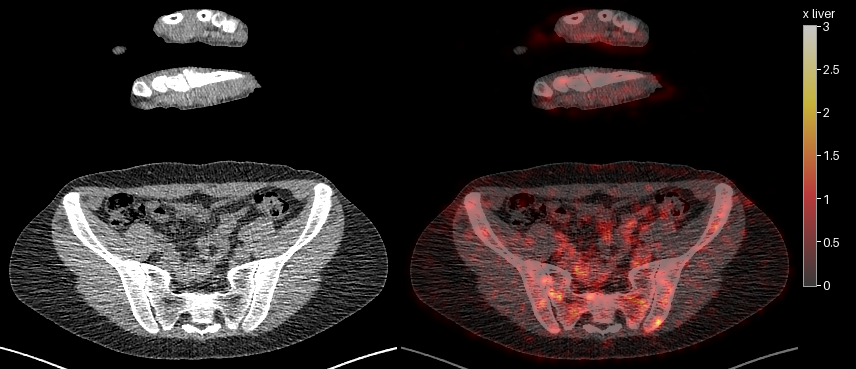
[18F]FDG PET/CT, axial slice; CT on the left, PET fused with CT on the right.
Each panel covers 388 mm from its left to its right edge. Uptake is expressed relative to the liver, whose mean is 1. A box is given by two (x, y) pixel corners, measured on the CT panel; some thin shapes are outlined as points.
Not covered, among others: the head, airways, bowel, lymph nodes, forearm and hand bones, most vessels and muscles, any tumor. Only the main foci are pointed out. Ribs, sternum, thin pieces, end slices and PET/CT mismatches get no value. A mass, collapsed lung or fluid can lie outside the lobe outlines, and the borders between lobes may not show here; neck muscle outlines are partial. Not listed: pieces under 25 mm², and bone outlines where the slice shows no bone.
The slice passes through the pelvis.
Right iliac artery: (156, 235)-(162, 244). The left iliac vein is at (236, 245)-(250, 258). The right iliac vein is at (156, 245)-(165, 252). Right paraspinal muscles at (170, 327)-(193, 337). Left gluteus maximus outline (313, 279) (318, 279) (315, 292) (292, 314) (276, 325) (268, 325) (277, 304): about 0.2 x liver. Right gluteus maximus, outline (79, 279) (90, 282) (119, 302) (132, 316) (135, 331) (120, 325) (94, 306) (77, 288), about 0.2 x liver. The left gluteus medius is at outline (334, 212) (341, 215) (342, 229) (330, 260) (293, 291) (277, 297) (283, 270) (300, 250) (322, 234), about 0.2 x liver. Right gluteus medius outline (56, 230) (67, 233) (102, 262) (118, 278) (124, 297) (109, 294) (69, 269) (54, 246) (53, 233): about 0.2 x liver. Left iliopsoas muscle, (240, 202)-(312, 255), about 0.2 x liver. The right iliopsoas muscle is at (86, 216)-(156, 258), about 0.3 x liver. Left iliac bone, outline (317, 184) (327, 185) (332, 190) (329, 215) (318, 234) (282, 264) (267, 314) (255, 329) (245, 331) (242, 324) (253, 300) (256, 262) (275, 258) (296, 243) (310, 221), about 0.7 x liver. The right iliac bone is at outline (73, 192) (78, 193) (79, 208) (88, 228) (105, 248) (123, 261) (142, 264) (145, 295) (158, 331) (148, 332) (140, 325) (134, 317) (119, 272) (83, 244) (69, 226) (63, 198), about 0.6 x liver. The sacrum is at (143, 262)-(256, 334), about 0.7 x liver.